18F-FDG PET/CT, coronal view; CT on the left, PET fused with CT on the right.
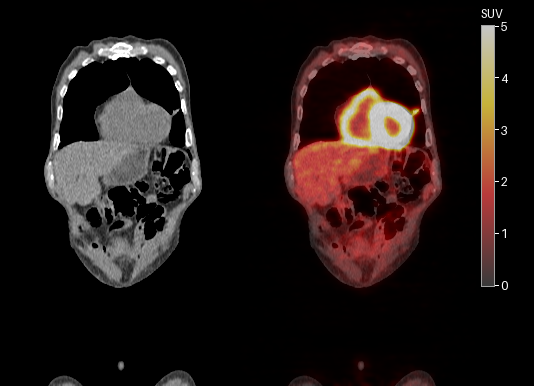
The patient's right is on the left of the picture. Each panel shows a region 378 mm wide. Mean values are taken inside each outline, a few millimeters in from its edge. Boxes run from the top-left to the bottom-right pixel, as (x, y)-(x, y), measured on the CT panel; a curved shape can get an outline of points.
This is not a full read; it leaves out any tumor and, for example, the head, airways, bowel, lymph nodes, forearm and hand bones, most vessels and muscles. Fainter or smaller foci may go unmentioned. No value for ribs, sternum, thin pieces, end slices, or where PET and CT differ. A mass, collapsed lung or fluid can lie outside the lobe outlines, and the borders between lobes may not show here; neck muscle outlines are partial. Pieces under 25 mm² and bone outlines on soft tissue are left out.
The plane lies in the front part of the trunk.
Structures:
- Liver: (54, 141)-(135, 205); SUVmean 2.0
- Right middle lobe: (60, 94)-(108, 145); SUVmean 0.3
- Left upper lobe: (124, 58)-(179, 113) and (170, 111)-(184, 145); SUVmean 0.4
- Right upper lobe: (67, 58)-(128, 95); SUVmean 0.3
- Stomach: (104, 146)-(149, 185); SUVmean 1.5
- Myocardium: (135, 103)-(170, 141); above SUV 5, the top of the scale
- Left ventricle: (141, 109)-(164, 138); SUVmean 4.2
- Right ventricle: (100, 86)-(146, 141); SUVmean 3.7
- Sternum: (106, 41)-(133, 59)
- Right ribs: (82, 60)-(89, 65) and (68, 71)-(76, 80) and (61, 86)-(66, 96) and (57, 107)-(62, 117) and (53, 133)-(59, 149)
- Left ribs: (154, 58)-(163, 65) and (166, 66)-(175, 74) and (175, 81)-(181, 91) and (181, 99)-(186, 113) and (185, 129)-(190, 145)